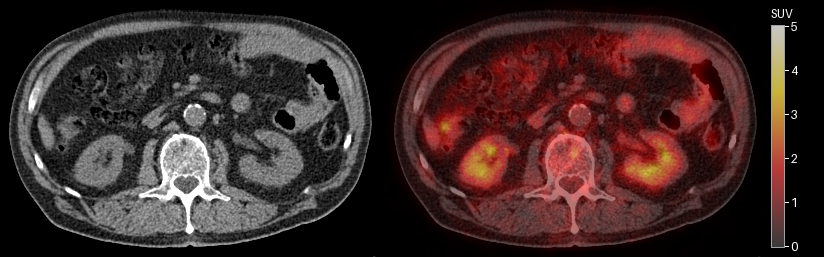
PET/CT with FDG, axial view; CT on the left, PET fused with CT on the right.
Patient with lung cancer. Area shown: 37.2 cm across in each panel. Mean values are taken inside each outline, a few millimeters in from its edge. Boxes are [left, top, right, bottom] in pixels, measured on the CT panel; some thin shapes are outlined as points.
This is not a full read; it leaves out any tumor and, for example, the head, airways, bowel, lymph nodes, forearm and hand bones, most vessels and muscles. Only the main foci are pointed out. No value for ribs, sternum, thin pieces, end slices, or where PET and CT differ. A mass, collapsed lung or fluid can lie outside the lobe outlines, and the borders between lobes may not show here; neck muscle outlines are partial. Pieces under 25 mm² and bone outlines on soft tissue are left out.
Abdomen.
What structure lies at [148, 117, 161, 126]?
IVC.
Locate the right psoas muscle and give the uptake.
At [139, 144, 155, 183]; mean SUV 0.8.
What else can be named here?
Left rib: [344, 137, 349, 146]
Left psoas muscle: [213, 143, 226, 182]
Right paraspinal muscles: [98, 200, 183, 231]; mean SUV 0.6
Left paraspinal muscles: [193, 198, 266, 231]; mean SUV 0.6
Liver: [38, 117, 54, 148]
Vertebra: outline 181,133 201,141 209,164 207,182 229,198 208,200 196,194 189,204 191,233 187,231 187,210 180,196 173,194 166,200 157,196 141,197 144,192 161,185 164,179 162,147 173,135; mean SUV 1.4
Right ribs: [35, 153, 41, 166] and [65, 187, 78, 196]
Left kidney: [239, 130, 303, 185]; mean SUV 2.1
Right kidney: [75, 135, 124, 186]; mean SUV 2.3
Aorta: [184, 104, 206, 125]; mean SUV 1.1